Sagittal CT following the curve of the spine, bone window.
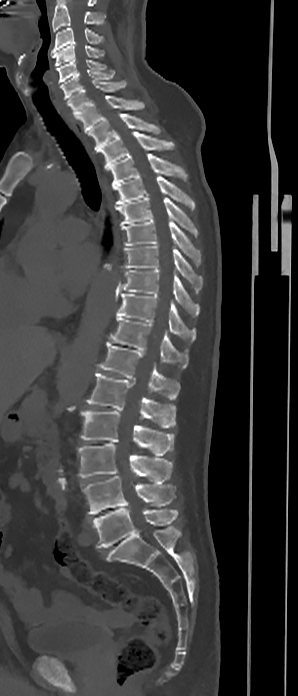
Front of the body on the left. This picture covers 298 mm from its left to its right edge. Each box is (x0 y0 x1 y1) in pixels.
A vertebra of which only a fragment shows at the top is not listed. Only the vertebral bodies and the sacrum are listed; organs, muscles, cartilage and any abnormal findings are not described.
[{"structure": "C2", "location": "(52 2 69 31) (with the dens)"}, {"structure": "C3", "location": "(55 30 73 47)"}, {"structure": "C4", "location": "(55 47 73 64)"}, {"structure": "C5", "location": "(60 62 77 77)"}, {"structure": "C6", "location": "(63 78 78 92)"}, {"structure": "C7", "location": "(67 93 88 111)"}, {"structure": "T1", "location": "(80 106 100 128)"}, {"structure": "T2", "location": "(91 122 112 145)"}, {"structure": "T3", "location": "(102 138 126 161)"}, {"structure": "T4", "location": "(110 158 137 181)"}, {"structure": "T5", "location": "(118 179 144 201)"}, {"structure": "T6", "location": "(121 200 150 221)"}, {"structure": "T7", "location": "(127 222 156 245)"}, {"structure": "T8", "location": "(127 246 158 267)"}, {"structure": "T9", "location": "(127 272 158 293)"}, {"structure": "T10", "location": "(120 294 156 321)"}, {"structure": "T11", "location": "(114 320 148 349)"}, {"structure": "T12", "location": "(104 346 140 379)"}, {"structure": "L1", "location": "(91 376 128 409)"}, {"structure": "L2", "location": "(84 410 119 439)"}, {"structure": "L3", "location": "(80 444 114 475)"}, {"structure": "L4", "location": "(86 476 123 513)"}, {"structure": "L5", "location": "(94 509 131 547)"}, {"structure": "sacrum and coccyx", "location": "(106 528 195 683)"}]